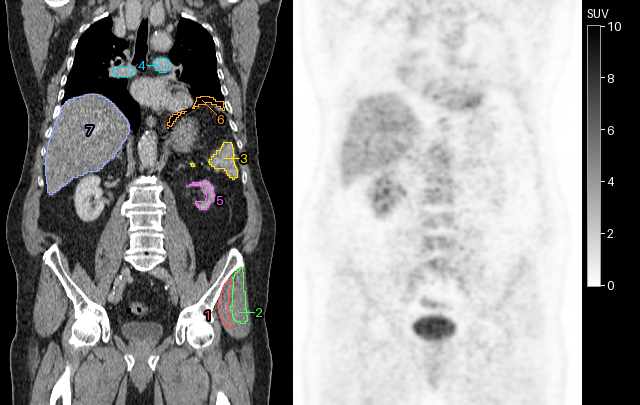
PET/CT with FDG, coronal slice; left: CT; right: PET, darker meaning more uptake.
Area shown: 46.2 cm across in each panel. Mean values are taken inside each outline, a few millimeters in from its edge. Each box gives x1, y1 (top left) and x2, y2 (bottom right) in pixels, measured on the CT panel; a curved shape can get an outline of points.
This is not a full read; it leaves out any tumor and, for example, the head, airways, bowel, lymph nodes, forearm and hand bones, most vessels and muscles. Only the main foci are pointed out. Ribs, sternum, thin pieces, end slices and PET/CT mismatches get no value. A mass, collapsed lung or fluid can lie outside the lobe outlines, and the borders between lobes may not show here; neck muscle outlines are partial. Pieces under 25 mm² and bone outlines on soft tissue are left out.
The plane lies in the middle of the trunk.
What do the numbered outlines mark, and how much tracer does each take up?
1: left gluteus minimus, SUVmean 1.0
2: left gluteus medius, SUVmean 1.0
3: spleen
4: pulmonary artery, SUVmean 1.9
5: left kidney, SUVmean 1.3
6: left lower lobe
7: liver, SUVmean 2.9
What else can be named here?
Left adrenal gland: x1=178 y1=163 x2=182 y2=168
Right adrenal gland: x1=113 y1=148 x2=121 y2=160
Urinary bladder: x1=122 y1=321 x2=162 y2=338; peak SUV 8.2 in this picture
Right kidney: x1=75 y1=176 x2=103 y2=220; SUVmean 3.3
Right lower lobe: outline 115,81 125,81 125,89 138,107 137,115 139,121 136,130 134,130 131,122 119,107 102,93 90,91 89,93 70,96 61,102 65,90 70,90 76,86 85,86 86,84 110,84; SUVmean 0.8
Right middle lobe: x1=65 y1=69 x2=108 y2=89; SUVmean 0.6
Left upper lobe: x1=169 y1=19 x2=223 y2=100; SUVmean 0.8
Right upper lobe: x1=73 y1=17 x2=127 y2=68; SUVmean 0.7
Stomach: x1=169 y1=118 x2=198 y2=153; SUVmean 1.4
Myocardium: x1=167 y1=88 x2=192 y2=111; SUVmean 4.0
Left atrium: x1=131 y1=77 x2=168 y2=106; SUVmean 2.4
Aorta: x1=137 y1=131 x2=156 y2=166 and x1=150 y1=32 x2=170 y2=50; SUVmean 2.5
Right iliac artery: x1=108 y1=276 x2=121 y2=299
Left iliac vein: outline 155,266 162,266 172,277 177,291 176,303 172,303 170,299 169,287 166,281 160,276 150,273 150,270; SUVmean 2.3
Right iliac vein: outline 122,266 129,268 129,275 125,279 118,301 113,303 112,300 115,291 122,278 122,274 120,273; SUVmean 2.3
Right gluteus medius: x1=33 y1=268 x2=53 y2=323; SUVmean 0.8
Right gluteus minimus: x1=51 y1=272 x2=67 y2=318; SUVmean 0.9
Left iliopsoas: outline 166,187 168,187 176,213 182,221 190,240 193,278 196,279 202,272 210,274 218,257 221,255 226,257 220,275 190,305 181,303 180,292 169,265 166,225 164,224 167,202 164,200 163,195 and x1=207 y1=336 x2=223 y2=370; SUVmean 1.2
Right iliopsoas: outline 119,197 122,197 119,204 119,213 124,217 125,221 125,241 119,255 116,273 108,285 107,291 102,298 102,303 99,305 94,303 86,292 68,275 63,262 66,262 68,268 79,266 90,277 95,278 97,275 97,249 101,234 106,228 111,210 and x1=70 y1=356 x2=75 y2=366; SUVmean 1.2
Left ilium and acetabulum: outline 232,247 235,247 240,253 243,265 234,269 225,279 210,311 212,320 197,321 187,331 185,329 184,340 178,344 175,340 175,332 181,311 185,307 196,304 204,292 214,284 214,281 224,269; SUVmean 1.4
Left pubic bone: x1=148 y1=354 x2=158 y2=370; SUVmean 1.7
Right ilium and acetabulum: outline 52,244 58,247 60,263 67,275 74,281 74,284 84,292 91,302 98,304 105,311 109,328 107,340 103,340 103,332 99,331 93,323 75,318 73,300 68,297 56,272 42,258 44,251; SUVmean 1.3
Right pubic bone: x1=124 y1=354 x2=133 y2=370
Left femur: x1=186 y1=321 x2=213 y2=348 and x1=216 y1=392 x2=229 y2=404; SUVmean 0.8
Right femur: x1=69 y1=319 x2=99 y2=348 and x1=49 y1=366 x2=69 y2=404; SUVmean 0.8
Left humerus: x1=227 y1=0 x2=236 y2=1
Right humerus: x1=45 y1=0 x2=68 y2=6; SUVmean 0.8
Vertebrae (parts of five levels): x1=137 y1=176 x2=154 y2=183 and x1=122 y1=186 x2=165 y2=211 and x1=125 y1=210 x2=162 y2=230 and x1=126 y1=232 x2=163 y2=252 and x1=125 y1=255 x2=160 y2=269; SUVmean 2.7 away from the focus
Right ribs: x1=93 y1=13 x2=107 y2=20 and x1=79 y1=24 x2=88 y2=31 and x1=71 y1=39 x2=76 y2=50 and x1=68 y1=58 x2=72 y2=66 and x1=60 y1=75 x2=65 y2=85 and x1=59 y1=90 x2=63 y2=98 and x1=53 y1=107 x2=59 y2=117 and x1=45 y1=127 x2=51 y2=136 and x1=42 y1=148 x2=44 y2=155 and x1=38 y1=176 x2=42 y2=185
Left ribs: x1=181 y1=13 x2=195 y2=20 and x1=202 y1=24 x2=210 y2=29 and x1=213 y1=37 x2=218 y2=46 and x1=216 y1=52 x2=220 y2=63 and x1=218 y1=69 x2=223 y2=78 and x1=221 y1=86 x2=227 y2=95 and x1=224 y1=101 x2=231 y2=113 and x1=230 y1=120 x2=236 y2=130 and x1=237 y1=141 x2=241 y2=147 and x1=243 y1=172 x2=245 y2=181
On PET there is increased uptake at x1=81 y1=187 x2=96 y2=201, x1=83 y1=180 x2=86 y2=185 and x1=88 y1=202 x2=94 y2=211, in or next to the right kidney (highest among them: peak SUV 6.2 in this picture).
A focus of increased uptake lies in the spine, at x1=137 y1=261 x2=142 y2=267; peak SUV 4.8 in this picture.